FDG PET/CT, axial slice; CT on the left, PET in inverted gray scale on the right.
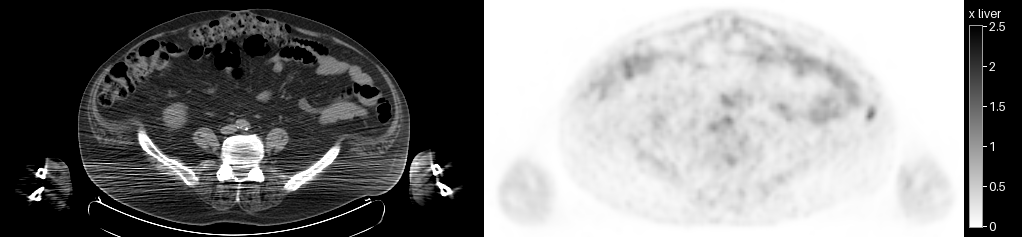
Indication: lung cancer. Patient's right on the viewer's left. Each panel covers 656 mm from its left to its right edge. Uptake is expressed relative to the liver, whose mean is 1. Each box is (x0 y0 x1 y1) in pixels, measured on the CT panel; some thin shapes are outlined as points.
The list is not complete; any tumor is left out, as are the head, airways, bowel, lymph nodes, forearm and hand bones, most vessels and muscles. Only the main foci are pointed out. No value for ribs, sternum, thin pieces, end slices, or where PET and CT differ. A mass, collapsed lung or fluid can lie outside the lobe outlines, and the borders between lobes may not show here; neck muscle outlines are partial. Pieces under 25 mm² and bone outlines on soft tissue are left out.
Lower abdomen, at the iliac crests.
| Structure | Location | Uptake |
|---|---|---|
| right kidney | (163 103 187 128) | - |
| aorta | (240 119 246 127) | - |
| left common iliac artery | (244 123 249 130) | - |
| IVC | (222 124 235 132) | - |
| left paraspinal muscles | (243 185 281 211) | about 0.3 x liver |
| right paraspinal muscles | (198 177 233 208) | about 0.3 x liver |
| right gluteus medius | outline 147,157 172,170 178,176 178,179 173,180 159,172 146,160 | - |
| left psoas muscle | (266 129 286 152) | about 0.3 x liver |
| right psoas muscle | (193 128 217 150) | about 0.4 x liver |
| left iliac bone | outline 334,147 339,149 329,164 297,188 289,190 284,187 291,177 309,169 | about 0.4 x liver |
| right iliac bone | outline 141,131 162,155 191,170 197,179 195,183 187,184 171,168 148,153 138,139 | about 0.4 x liver |
| vertebrae (parts of two levels) | (223 135 261 147) and outline 226,156 242,160 246,163 229,163 230,171 226,170 221,175 221,179 219,179 217,177 217,172 225,162 and (203 161 209 165) and (249 164 263 181) and (222 172 230 179) and (249 175 258 180) and (236 194 238 200) | - |